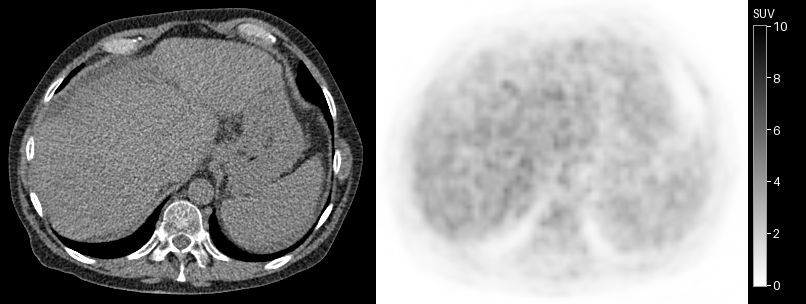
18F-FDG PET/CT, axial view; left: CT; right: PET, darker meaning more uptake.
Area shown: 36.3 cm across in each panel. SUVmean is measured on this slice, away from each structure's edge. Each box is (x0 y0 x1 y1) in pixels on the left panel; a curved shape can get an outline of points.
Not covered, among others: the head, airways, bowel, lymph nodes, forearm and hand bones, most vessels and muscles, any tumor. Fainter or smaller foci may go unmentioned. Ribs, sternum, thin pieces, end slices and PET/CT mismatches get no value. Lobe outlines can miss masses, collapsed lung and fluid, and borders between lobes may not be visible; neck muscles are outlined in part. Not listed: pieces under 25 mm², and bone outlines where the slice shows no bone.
Lower chest and upper abdomen.
Liver (32 37 281 240): SUVmean 2.5. Left lower lobe: outline 212,213 219,234 232,247 248,255 275,255 285,251 284,254 255,261 240,260 225,254 212,240 209,229 and (317 99 332 124) and (288 238 305 250). Right lower lobe: outline 160,205 151,234 138,249 128,254 94,257 63,243 62,239 79,244 108,244 130,238 145,226. Left upper lobe at (299 62 324 101). Spleen, (220 154 324 250), SUVmean 2.3, similar to the liver. Stomach, (212 84 304 195), SUVmean 2.2, similar to the liver. Aorta (188 178 213 204): SUVmean 2.0, below the liver. Inferior vena cava at (163 168 171 180). Left deep back muscles (186 261 250 283): SUVmean 1.1. Right deep back muscles (114 259 176 278): SUVmean 1.0. Vertebrae (parts of two levels) (149 201 208 267) and (177 267 184 280): SUVmean 2.6. Right ribs at (45 78 62 100) and (26 136 33 158) and (31 191 41 215) and (126 231 159 258) and (65 247 93 263). Left ribs at (322 87 335 115) and (334 150 339 172) and (317 204 332 227) and (203 233 230 260) and (266 255 290 267).